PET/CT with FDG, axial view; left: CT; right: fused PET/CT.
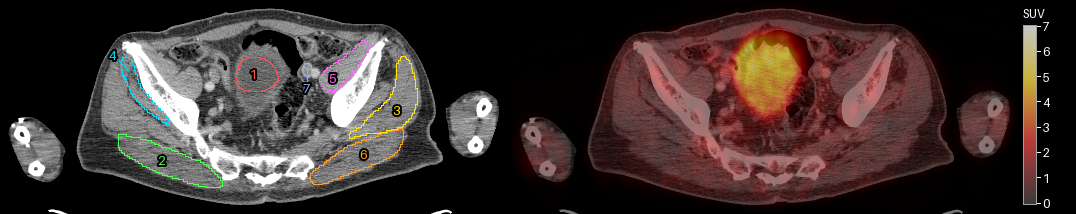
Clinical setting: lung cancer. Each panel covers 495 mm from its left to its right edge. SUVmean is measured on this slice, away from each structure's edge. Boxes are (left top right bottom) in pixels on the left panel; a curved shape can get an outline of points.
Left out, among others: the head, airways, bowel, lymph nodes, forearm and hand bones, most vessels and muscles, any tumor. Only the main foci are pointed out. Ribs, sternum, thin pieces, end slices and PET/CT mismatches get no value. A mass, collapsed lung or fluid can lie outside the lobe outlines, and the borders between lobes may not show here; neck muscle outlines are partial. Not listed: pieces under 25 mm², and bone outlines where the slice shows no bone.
The slice passes through the pelvis.
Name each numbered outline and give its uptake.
1: urinary bladder, peak SUV 5.7 in this picture
2: right gluteus maximus, SUVmean about 0.8
3: left gluteus medius, SUVmean about 0.7
4: right gluteus minimus, SUVmean about 0.7
5: left iliopsoas, SUVmean about 0.8
6: left gluteus maximus, SUVmean about 0.7
7: left iliac vein
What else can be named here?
Left iliac artery: (312 68 318 76)
Right iliac artery: (206 82 214 90)
Right iliac vein: (212 73 218 81)
Right deep back muscles: (239 180 249 186)
Right gluteus medius: outline 110,68 117,68 120,73 129,101 171,133 178,140 177,144 151,135 119,133 107,124 104,91; SUVmean about 0.7
Left gluteus minimus: outline 389,50 399,54 399,59 392,71 388,93 371,112 361,115 378,86 381,60; SUVmean about 0.9
Right iliopsoas: (147 50 200 96); SUVmean about 1.0
Left ilium: (332 42 383 126); SUVmean about 1.2
Right ilium: outline 124,42 138,45 161,78 176,93 194,102 198,136 208,148 205,155 199,153 196,137 179,129 146,92 135,59 124,49; SUVmean about 1.1
Sacrum: (210 150 312 186); SUVmean about 1.1
On PET there is increased uptake at (226 38 283 95) and (238 91 248 99), in or next to the urinary bladder (brightest of these: peak SUV 5.8 in this picture).